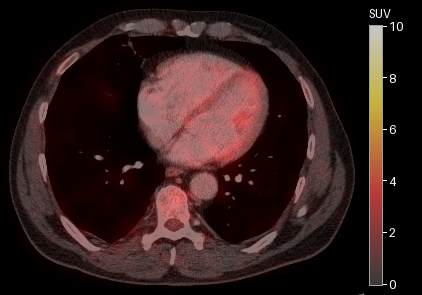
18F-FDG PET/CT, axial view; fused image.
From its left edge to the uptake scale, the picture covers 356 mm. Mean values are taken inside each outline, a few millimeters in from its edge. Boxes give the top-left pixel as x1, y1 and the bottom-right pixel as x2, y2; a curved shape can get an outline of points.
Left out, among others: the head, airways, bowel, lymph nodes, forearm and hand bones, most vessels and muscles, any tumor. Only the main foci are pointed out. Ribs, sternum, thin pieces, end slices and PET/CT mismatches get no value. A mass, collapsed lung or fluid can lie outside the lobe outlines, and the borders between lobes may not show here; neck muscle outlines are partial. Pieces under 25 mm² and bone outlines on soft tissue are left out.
The slice passes through the chest.
| Structure | Location | Uptake |
|---|---|---|
| lower lobe of the left lung | x1=204 y1=138 x2=305 y2=242 | mean SUV 0.5 |
| lower lobe of the right lung | x1=46 y1=93 x2=163 y2=242 | mean SUV 0.5 |
| middle lobe of the right lung | x1=47 y1=36 x2=182 y2=125 | mean SUV 0.4 |
| upper lobe of the left lung | outline 226,41 265,47 287,67 304,95 307,148 298,148 280,137 257,142 268,129 271,90 252,61 242,52 224,45 | mean SUV 0.4 |
| heart muscle | outline 244,69 253,70 264,78 270,90 270,111 256,142 242,154 223,159 218,153 239,143 257,120 261,103 257,84 251,79 240,80 213,108 194,115 190,122 188,112 215,83 | mean SUV 2.1 |
| left atrium | x1=166 y1=127 x2=219 y2=163 | mean SUV 1.8 |
| right atrium | x1=135 y1=78 x2=183 y2=148 | mean SUV 1.4 |
| left ventricle | x1=189 y1=80 x2=260 y2=151 | mean SUV 2.2 |
| right ventricle | x1=158 y1=52 x2=243 y2=114 | mean SUV 1.7 |
| aorta | x1=189 y1=172 x2=217 y2=199 | mean SUV 1.5 |
| left paraspinal muscles | x1=178 y1=243 x2=231 y2=271 | mean SUV 0.7 |
| right paraspinal muscles | x1=112 y1=243 x2=168 y2=272 | mean SUV 0.7 |
| left scapula | x1=298 y1=207 x2=305 y2=215 | - |
| sternum | x1=179 y1=30 x2=193 y2=36 | - |
| vertebrae (parts of two levels) | x1=142 y1=186 x2=203 y2=249 and x1=171 y1=248 x2=174 y2=263 | mean SUV 2.5 |
| right ribs | x1=57 y1=53 x2=77 y2=74 and x1=40 y1=103 x2=46 y2=122 and x1=40 y1=155 x2=46 y2=182 and outline 61,218 65,218 69,223 73,224 92,246 99,247 99,249 89,249 78,242 67,231 | - |
| left ribs | x1=300 y1=78 x2=313 y2=106 and x1=308 y1=135 x2=313 y2=159 and x1=294 y1=178 x2=304 y2=202 and x1=241 y1=233 x2=274 y2=252 | - |